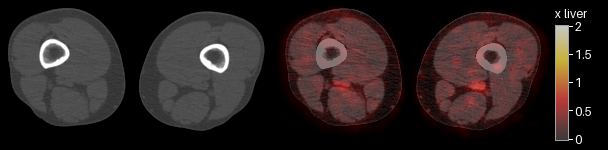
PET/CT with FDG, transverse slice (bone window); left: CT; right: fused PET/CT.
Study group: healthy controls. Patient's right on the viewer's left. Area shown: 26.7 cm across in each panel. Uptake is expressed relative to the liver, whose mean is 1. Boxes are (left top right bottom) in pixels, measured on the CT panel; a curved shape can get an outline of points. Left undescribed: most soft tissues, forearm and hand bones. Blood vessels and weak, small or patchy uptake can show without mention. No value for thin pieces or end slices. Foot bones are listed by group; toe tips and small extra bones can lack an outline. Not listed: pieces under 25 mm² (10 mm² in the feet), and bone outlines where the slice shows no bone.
Thighs.
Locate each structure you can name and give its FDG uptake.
Left femur (199 43 229 73): about 0.2 x liver. Right femur (39 38 69 68): about 0.1 x liver.